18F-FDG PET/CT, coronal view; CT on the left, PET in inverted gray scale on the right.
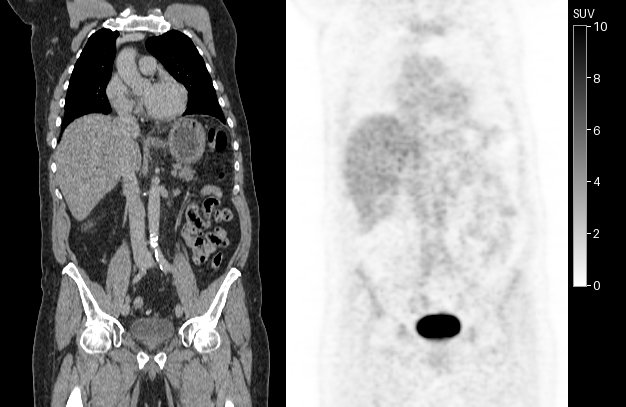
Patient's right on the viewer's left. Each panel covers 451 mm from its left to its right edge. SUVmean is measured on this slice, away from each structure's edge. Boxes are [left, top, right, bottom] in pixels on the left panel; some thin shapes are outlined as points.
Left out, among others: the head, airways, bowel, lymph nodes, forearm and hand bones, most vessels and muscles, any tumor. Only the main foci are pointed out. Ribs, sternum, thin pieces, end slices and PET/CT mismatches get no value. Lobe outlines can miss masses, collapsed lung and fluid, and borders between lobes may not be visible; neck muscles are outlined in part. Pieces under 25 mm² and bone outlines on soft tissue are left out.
The plane lies in the middle of the trunk.
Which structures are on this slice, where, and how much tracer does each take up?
On this slice:
- Urinary bladder: [130, 319, 173, 340]; peak above SUV 10, the top of the scale
- Liver: [56, 114, 141, 220]; SUVmean 3.0
- Left lower lobe: [183, 94, 224, 123]; SUVmean 0.5
- Right lower lobe: outline 79,103 92,105 99,111 108,113 83,113 69,121 62,130 65,107 67,105 78,105; SUVmean 0.6
- Right middle lobe: [65, 77, 109, 112]; SUVmean 0.7
- Left upper lobe: [145, 30, 214, 104]; SUVmean 0.5
- Right upper lobe: [69, 28, 118, 83]; SUVmean 0.5
- Pancreas: [175, 163, 193, 181]; SUVmean 1.9
- Stomach: [153, 118, 205, 164]; SUVmean 1.5
- Myocardium: outline 161,79 174,79 177,83 182,84 186,90 184,112 167,121 152,119 146,112 148,109 154,114 172,113 179,104 180,98 175,87 172,85 154,85 156,81; SUVmean 1.8
- Left atrium: [142, 96, 150, 106]
- Right atrium: [106, 77, 139, 113]; SUVmean 2.1
- Left ventricle: [143, 86, 179, 113]; SUVmean 2.4
- Aorta: [116, 49, 147, 93] and [147, 178, 160, 245]; SUVmean 2.3
- Left iliac artery: [154, 246, 172, 271]
- Right iliac artery: [132, 264, 145, 282] and [126, 294, 129, 301]
- Left common iliac vein: [145, 253, 155, 267]
- Left iliac vein: [175, 304, 182, 316]
- Right iliac vein: [121, 302, 128, 314]
- Right common iliac vein: [135, 257, 143, 267]
- Inferior vena cava: [121, 158, 146, 254] and [117, 113, 139, 142]; SUVmean 2.5
- Portal and splenic vein: [171, 171, 176, 175]
- Pulmonary artery: [138, 56, 155, 74]; SUVmean 2.2
- Left gluteus medius: [234, 285, 247, 329]; SUVmean 1.1
- Right gluteus medius: [54, 283, 69, 333]; SUVmean 1.1
- Left gluteus minimus: [223, 285, 235, 333]; SUVmean 1.1
- Right gluteus minimus: [68, 278, 80, 327]; SUVmean 1.0
- Left iliopsoas: [173, 255, 226, 316] and [211, 343, 228, 378]; SUVmean 1.1
- Right iliopsoas: [81, 244, 129, 314] and [82, 360, 94, 376]; SUVmean 1.0
- Left ilium and acetabulum: outline 231,268 238,270 239,275 233,279 226,291 217,322 208,327 201,327 195,337 195,334 193,334 189,344 186,346 179,338 179,330 182,324 192,317 203,315 208,310 215,294 222,288; SUVmean 1.6
- Left pubic bone: [154, 353, 165, 368]; SUVmean 1.8
- Right ilium and acetabulum: outline 68,263 74,264 85,286 94,298 97,307 110,317 113,317 122,326 123,337 118,346 114,346 113,335 102,329 85,325 87,315 83,307 79,287 74,278 68,275 66,271 63,273 63,268; SUVmean 1.8
- Right pubic bone: [137, 351, 147, 368]; SUVmean 1.8
- Right clavicle: [121, 9, 128, 16]
- Left femur: [193, 326, 219, 352] and [225, 399, 233, 406]; SUVmean 0.9
- Right femur: [80, 326, 109, 353] and [66, 386, 81, 406]; SUVmean 0.9
- Sternum: [124, 13, 160, 31]
- Right ribs: [103, 19, 114, 31] and [88, 30, 94, 37] and [77, 51, 80, 57] and [68, 66, 73, 72] and [63, 81, 67, 89] and [60, 99, 64, 106] and [56, 118, 59, 125] and [52, 139, 55, 147] and [51, 163, 55, 172] and [55, 189, 61, 198]
- Left ribs: [165, 23, 169, 31] and [184, 30, 190, 37] and [197, 47, 202, 53] and [206, 64, 210, 72] and [213, 81, 217, 89] and [219, 98, 223, 106] and [227, 118, 232, 127] and [234, 143, 237, 149] and [234, 161, 237, 170]